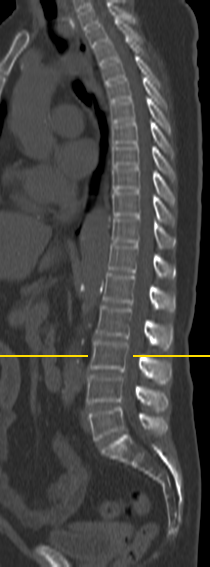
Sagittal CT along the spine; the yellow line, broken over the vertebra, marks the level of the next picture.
The slice is at L3.
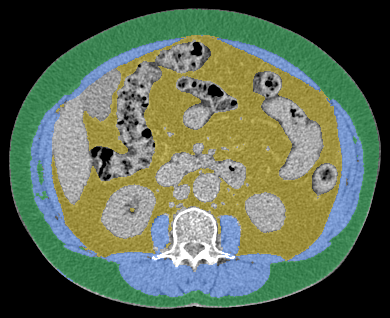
CT, axial slice, soft-tissue window, with three tissues tinted.
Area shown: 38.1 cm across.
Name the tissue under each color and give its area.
Yellow: visceral fat, 252 cm²
Green: subcutaneous fat, 214 cm²
Blue: skeletal muscle, 136 cm²